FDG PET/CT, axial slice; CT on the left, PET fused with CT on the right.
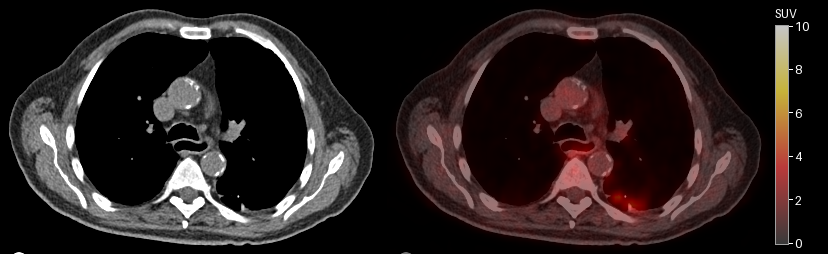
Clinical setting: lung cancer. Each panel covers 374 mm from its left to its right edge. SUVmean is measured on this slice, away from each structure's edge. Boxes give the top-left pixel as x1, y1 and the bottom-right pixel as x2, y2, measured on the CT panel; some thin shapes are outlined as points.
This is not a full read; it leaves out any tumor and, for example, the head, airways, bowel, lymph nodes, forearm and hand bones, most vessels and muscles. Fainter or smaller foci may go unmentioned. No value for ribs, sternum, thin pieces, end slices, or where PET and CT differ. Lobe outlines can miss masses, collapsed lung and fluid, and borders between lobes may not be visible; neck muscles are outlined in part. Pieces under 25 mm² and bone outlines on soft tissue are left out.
Chest.
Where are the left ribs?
Outline 254,34 264,36 287,61 299,81 304,102 294,78 280,56 273,49 261,45 249,35 and x1=308 y1=130 x2=313 y2=154 and x1=300 y1=166 x2=310 y2=186 and x1=204 y1=187 x2=245 y2=221 and x1=272 y1=196 x2=293 y2=215.
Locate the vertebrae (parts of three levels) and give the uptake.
At x1=169 y1=159 x2=207 y2=189 and x1=171 y1=198 x2=203 y2=215 and x1=194 y1=198 x2=202 y2=202 and x1=183 y1=221 x2=187 y2=226; SUVmean 2.2.
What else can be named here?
Sternum: x1=180 y1=26 x2=210 y2=39
Aorta: x1=168 y1=78 x2=200 y2=108 and x1=200 y1=152 x2=225 y2=175; SUVmean 1.8
Right upper lobe: x1=77 y1=33 x2=207 y2=203; SUVmean 0.4
Left upper lobe: x1=209 y1=38 x2=307 y2=203; SUVmean 0.5
Left lower lobe: x1=218 y1=172 x2=263 y2=202
Right deep back muscles: x1=149 y1=206 x2=180 y2=225; SUVmean 1.0
Left scapula: outline 340,153 343,158 339,167 325,178 321,188 313,197 285,218 285,213 292,206 318,189 331,160
Right scapula: outline 42,126 54,139 56,162 59,168 69,182 80,191 85,200 85,206 55,165 54,151 41,137
Right ribs: x1=78 y1=64 x2=97 y2=105 and x1=67 y1=127 x2=73 y2=148 and x1=74 y1=159 x2=82 y2=182 and x1=159 y1=185 x2=171 y2=200 and x1=94 y1=193 x2=116 y2=211
Left deep back muscles: x1=192 y1=209 x2=225 y2=226; SUVmean 1.1
There is a focus of increased uptake in the left lung field, in or next to the left lower lobe (peak SUV 4.3 in this picture), at x1=226 y1=194 x2=253 y2=209.